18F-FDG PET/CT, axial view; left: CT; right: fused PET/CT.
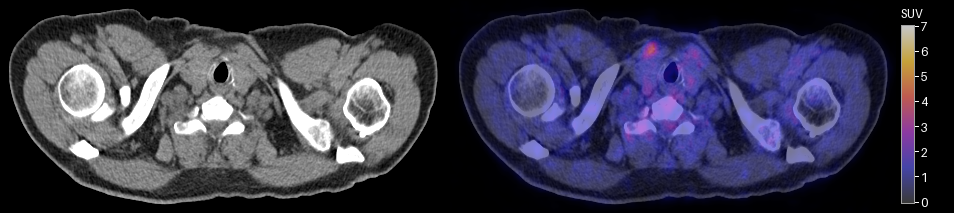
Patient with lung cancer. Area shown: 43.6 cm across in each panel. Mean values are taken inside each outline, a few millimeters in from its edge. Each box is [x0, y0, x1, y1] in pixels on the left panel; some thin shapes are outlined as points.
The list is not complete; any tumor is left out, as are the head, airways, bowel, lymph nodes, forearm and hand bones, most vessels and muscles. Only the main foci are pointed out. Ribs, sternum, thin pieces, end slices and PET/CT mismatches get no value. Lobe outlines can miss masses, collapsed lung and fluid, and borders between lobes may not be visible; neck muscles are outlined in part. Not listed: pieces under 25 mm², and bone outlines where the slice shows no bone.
The slice passes through the lower neck.
Anatomy and uptake:
- Left thyroid lobe: [237, 71, 241, 88]
- Right thyroid lobe: [197, 70, 205, 86]
- Left deep back muscles (part): [222, 136, 251, 164]; SUVmean 1.3
- Right deep back muscles (part): [177, 134, 205, 162]; SUVmean 1.0
- Left clavicle: outline 278,80 288,88 305,115 328,123 331,139 327,148 315,147 294,124; SUVmean 1.4
- Right clavicle: outline 165,64 169,65 168,70 145,118 138,127 124,135 120,119 135,107 150,75; SUVmean 1.1
- Left humerus: [343, 78, 389, 136]; SUVmean 0.9
- Right humerus: [58, 65, 104, 117]; SUVmean 0.7
- Left scapula: [337, 145, 362, 162]; SUVmean 0.7
- Right scapula: [71, 140, 97, 158] and [88, 102, 114, 120] and [121, 88, 129, 108]; SUVmean 1.3
- Vertebrae (parts of two levels): [202, 97, 231, 118] and [242, 114, 251, 119] and [174, 120, 205, 133] and [231, 123, 244, 127] and [222, 126, 242, 135]; SUVmean 2.0
Focal uptake in the lower neck, right of the midline, in front of the spine, at [194, 42, 206, 56]: peak SUV 3.9 in this picture.